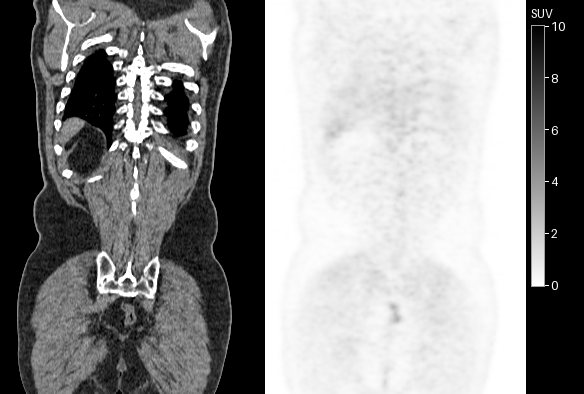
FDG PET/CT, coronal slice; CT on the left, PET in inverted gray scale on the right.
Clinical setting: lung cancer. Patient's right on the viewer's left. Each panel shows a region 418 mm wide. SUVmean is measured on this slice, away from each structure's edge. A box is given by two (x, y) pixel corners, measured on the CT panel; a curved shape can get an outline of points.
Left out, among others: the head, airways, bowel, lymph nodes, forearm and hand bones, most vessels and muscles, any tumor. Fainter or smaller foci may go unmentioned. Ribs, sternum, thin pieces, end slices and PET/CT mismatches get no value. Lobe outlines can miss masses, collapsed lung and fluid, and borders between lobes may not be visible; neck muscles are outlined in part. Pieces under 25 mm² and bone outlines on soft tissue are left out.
The plane lies in the back part of the trunk.
Structures:
Liver: (59, 118)-(84, 143); SUVmean 1.9
Left lower lobe: (163, 81)-(188, 134)
Right lower lobe: (64, 49)-(116, 142); SUVmean 1.1, below the liver
Left deep back muscles: (133, 148)-(184, 275) and (144, 28)-(163, 65); SUVmean 0.7
Right deep back muscles: (86, 152)-(131, 275) and (118, 21)-(138, 55); SUVmean 0.7
Left gluteus maximus: (142, 261)-(207, 393); SUVmean 0.8
Right gluteus maximus: (34, 251)-(102, 393); SUVmean 0.8
Left ilium: (144, 255)-(159, 294); SUVmean 0.9
Right ilium: (97, 251)-(113, 284); SUVmean 1.1
Sacrum: (99, 261)-(153, 297); SUVmean 1.1
Left scapula: outline (184, 19) (206, 36) (214, 32) (214, 37) (206, 47) (205, 59) (200, 39) (195, 33) (190, 31)
Right scapula: outline (53, 0) (55, 0) (56, 3) (58, 4) (58, 7) (60, 8) (60, 10) (64, 18) (66, 19) (67, 21) (69, 21) (70, 23) (73, 23) (74, 24) (75, 23) (82, 24) (83, 23) (85, 23) (86, 21) (87, 21) (88, 19) (90, 18) (91, 16) (91, 13) (94, 13) (95, 15) (94, 18) (92, 18) (91, 20) (89, 21) (89, 22) (84, 23) (83, 25) (77, 25) (76, 23) (75, 25) (73, 25) (71, 29) (69, 30) (69, 35) (68, 36) (68, 38) (67, 39) (67, 42) (66, 43) (66, 46) (65, 47) (65, 53) (66, 54) (66, 67) (65, 67) (63, 69) (63, 70) (62, 70) (61, 68) (61, 60) (62, 59) (62, 51) (64, 48) (64, 45) (65, 44) (65, 39) (67, 35) (67, 30) (68, 29) (68, 26) (67, 24) (64, 22) (61, 15) (59, 14) (58, 12) (56, 12) (55, 9) (53, 7)
Vertebrae (parts of 12 levels): (141, 34)-(143, 40) and (138, 45)-(141, 53) and (120, 49)-(126, 57) and (131, 56)-(144, 65) and (123, 66)-(159, 80) and (127, 77)-(134, 85) and (141, 77)-(152, 91) and (128, 88)-(132, 100) and (142, 90)-(148, 100) and (127, 105)-(131, 117) and (142, 105)-(147, 125) and (123, 120)-(151, 142) and (119, 143)-(126, 149) and (146, 144)-(152, 149) and (132, 146)-(138, 157) and (133, 165)-(137, 177) and (130, 184)-(138, 198) and (132, 203)-(135, 213); SUVmean 1.2
Right ribs: outline (106, 34) (110, 36) (110, 40) (100, 40) (99, 42) (94, 42) (93, 44) (90, 44) (81, 50) (81, 45) (87, 39) (101, 38) and (108, 47)-(118, 53) and (72, 54)-(82, 65) and (113, 60)-(121, 70) and (66, 73)-(73, 82) and (117, 75)-(125, 85) and (61, 88)-(68, 97) and (118, 90)-(126, 98) and (56, 103)-(63, 113) and (118, 105)-(126, 113) and (54, 120)-(59, 130) and (115, 120)-(123, 127) and (110, 141)-(117, 149) and (54, 146)-(60, 153) and (62, 169)-(70, 177) and (87, 174)-(102, 181)
Left ribs: (160, 62)-(193, 76) and (155, 77)-(168, 85) and (186, 83)-(197, 93) and (150, 90)-(161, 98) and (193, 105)-(200, 113) and (149, 105)-(160, 113) and (152, 120)-(165, 132) and (193, 122)-(199, 132) and (188, 141)-(197, 149) and outline (158, 146) (167, 150) (175, 158) (184, 161) (187, 166) (185, 168) (175, 166) (171, 160) (162, 155)